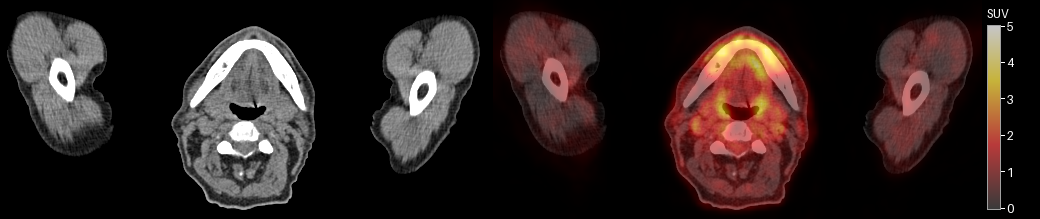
18F-FDG PET/CT, axial view; left: CT; right: fused PET/CT.
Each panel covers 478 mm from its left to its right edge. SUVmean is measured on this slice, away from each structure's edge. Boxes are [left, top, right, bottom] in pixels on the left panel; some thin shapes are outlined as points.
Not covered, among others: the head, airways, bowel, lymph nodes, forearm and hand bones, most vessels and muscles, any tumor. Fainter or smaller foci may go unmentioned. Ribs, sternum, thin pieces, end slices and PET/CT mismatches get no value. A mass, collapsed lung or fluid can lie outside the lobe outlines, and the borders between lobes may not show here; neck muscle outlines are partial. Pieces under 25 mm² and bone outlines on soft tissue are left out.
Level of the upper cervical spine.
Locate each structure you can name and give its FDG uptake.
The left humerus is at [409, 70, 435, 116], SUVmean 0.9. Right humerus [49, 58, 74, 101]: SUVmean 0.9. The cervical vertebrae (parts of two levels) are at [235, 122, 253, 133] and [229, 128, 239, 140] and [251, 130, 257, 140] and [260, 141, 271, 152] and [218, 142, 230, 153] and [223, 147, 234, 153] and [260, 147, 267, 152].
An area of increased uptake lies at the level of the upper neck, over 4 cm in front of the spine, covering [222, 37, 284, 65]; peak SUV 4.2 in this picture. Focal uptake at the level of the upper neck, over 4 cm in front of the spine, at [254, 55, 272, 76]: peak SUV 4.2 in this picture. A focus of increased uptake lies at the level of the upper neck, left of the midline, in front of the spine, at [263, 98, 273, 114]; peak SUV 3.8 in this picture.